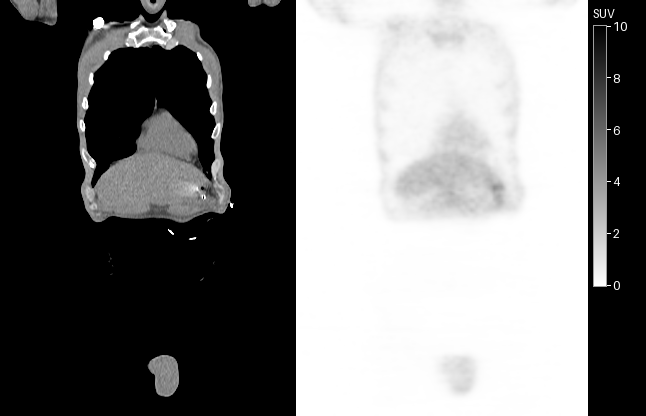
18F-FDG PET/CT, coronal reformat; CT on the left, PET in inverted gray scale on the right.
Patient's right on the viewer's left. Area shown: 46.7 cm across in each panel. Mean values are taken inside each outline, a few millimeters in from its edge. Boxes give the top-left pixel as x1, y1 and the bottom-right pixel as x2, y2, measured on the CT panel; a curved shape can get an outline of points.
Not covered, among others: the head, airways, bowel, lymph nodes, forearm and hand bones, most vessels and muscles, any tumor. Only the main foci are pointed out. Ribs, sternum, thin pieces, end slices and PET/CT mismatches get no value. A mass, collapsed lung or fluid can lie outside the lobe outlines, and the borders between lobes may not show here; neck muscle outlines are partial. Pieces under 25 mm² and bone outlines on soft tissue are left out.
The plane lies in the front part of the trunk.
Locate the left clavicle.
At x1=165 y1=21 x2=175 y2=31.
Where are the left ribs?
At x1=196 y1=52 x2=200 y2=61 and x1=206 y1=77 x2=210 y2=87 and x1=209 y1=103 x2=214 y2=113 and x1=211 y1=124 x2=218 y2=138.
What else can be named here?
Upper lobe of the left lung: x1=152 y1=47 x2=214 y2=173; mean SUV 0.3
Middle lobe of the right lung: x1=85 y1=101 x2=151 y2=166; mean SUV 0.3
Sternum: x1=132 y1=26 x2=169 y2=46
Lower lobe of the right lung: outline 107,163 108,166 99,174 93,183 93,178 97,167 101,167 102,165 106,165
Heart muscle: x1=187 y1=135 x2=195 y2=149
Upper lobe of the right lung: x1=88 y1=49 x2=154 y2=108; mean SUV 0.3
Right clavicle: x1=131 y1=22 x2=137 y2=29
Right ventricle: x1=140 y1=111 x2=189 y2=156; mean SUV 1.6
Right ribs: x1=105 y1=52 x2=110 y2=59 and x1=90 y1=75 x2=92 y2=85 and x1=83 y1=99 x2=87 y2=110 and x1=80 y1=122 x2=84 y2=130 and x1=82 y1=152 x2=95 y2=166
Liver: x1=98 y1=152 x2=202 y2=211; mean SUV 2.1
There is also increased uptake at x1=197 y1=186 x2=200 y2=188 (SUV up to 4.3 here).